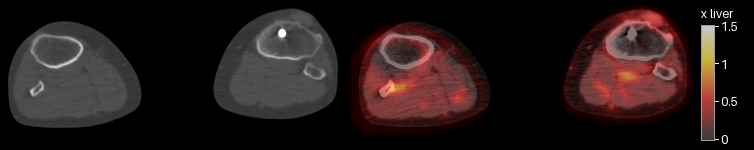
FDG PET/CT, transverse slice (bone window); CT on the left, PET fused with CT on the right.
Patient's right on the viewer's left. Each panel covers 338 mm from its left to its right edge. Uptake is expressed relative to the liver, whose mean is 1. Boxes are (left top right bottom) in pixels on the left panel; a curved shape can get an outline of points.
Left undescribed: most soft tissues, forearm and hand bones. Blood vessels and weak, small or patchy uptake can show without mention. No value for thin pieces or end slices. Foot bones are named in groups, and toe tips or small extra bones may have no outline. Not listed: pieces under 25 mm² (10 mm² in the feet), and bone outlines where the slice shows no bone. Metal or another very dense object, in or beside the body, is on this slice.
Knee region.
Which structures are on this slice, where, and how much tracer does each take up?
The left fibula is at (303 62 325 79), mean uptake 0.2 times the liver's. Right fibula at (30 81 43 96). Left tibia, (256 20 322 60), mean uptake 0.1 times the liver's. Right tibia (30 33 83 69): mean uptake 0.1 times the liver's.
A focus of increased uptake lies in the right knee region, next to the right fibula, at (41 85 54 90); peak uptake 0.9 times the liver's mean. Blood vessels and other physiologic uptake can look like this, as can disease.